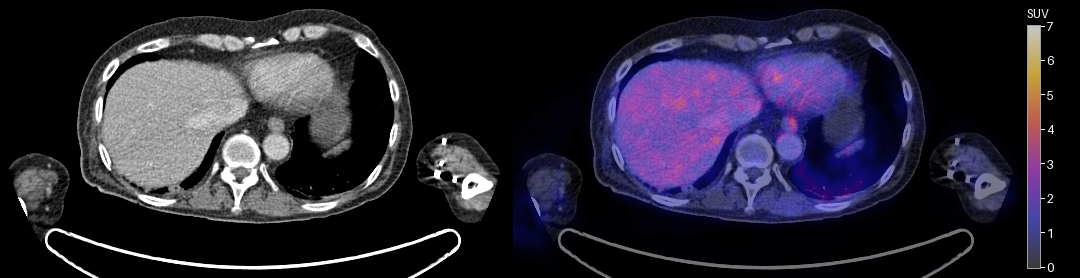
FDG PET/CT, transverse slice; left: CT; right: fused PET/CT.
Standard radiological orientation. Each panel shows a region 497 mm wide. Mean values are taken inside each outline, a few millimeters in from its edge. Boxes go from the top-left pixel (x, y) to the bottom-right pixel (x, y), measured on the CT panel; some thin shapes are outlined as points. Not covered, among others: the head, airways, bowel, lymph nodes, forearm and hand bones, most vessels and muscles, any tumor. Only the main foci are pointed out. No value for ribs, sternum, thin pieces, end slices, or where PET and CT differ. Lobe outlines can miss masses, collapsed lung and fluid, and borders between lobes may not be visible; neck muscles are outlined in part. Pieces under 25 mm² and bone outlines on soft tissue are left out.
Level of the lung bases and upper abdomen.
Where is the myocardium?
At (293, 60) to (336, 108).
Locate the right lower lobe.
Outline (220, 132) (221, 139) (206, 171) (198, 182) (183, 188) (180, 183) (199, 168) (211, 143) and (108, 67) to (124, 88) and (157, 187) to (165, 193).
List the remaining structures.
Stomach: (316, 114) to (344, 142)
Left lower lobe: (276, 75) to (392, 199); SUVmean about 0.9
Left upper lobe: (354, 50) to (384, 76)
Right ribs: (137, 40) to (167, 51) and (103, 60) to (118, 80) and (96, 98) to (102, 122) and (100, 146) to (110, 169) and (140, 195) to (175, 205)
Left ribs: (362, 40) to (378, 56) and (390, 81) to (398, 100) and (390, 124) to (396, 145) and (260, 165) to (275, 188) and (365, 166) to (379, 186) and (305, 203) to (335, 210)
Aorta: (263, 134) to (289, 160); SUVmean about 1.5
Sternum: (254, 40) to (277, 46)
Right deep back muscles: (190, 184) to (232, 208); SUVmean about 0.8
Right middle lobe: (120, 54) to (158, 68)
Liver: (103, 61) to (239, 186); SUVmean about 2.3
Right ventricle: (247, 52) to (319, 96); SUVmean about 2.0
Inferior vena cava: (211, 97) to (247, 126); SUVmean about 2.0
Left humerus: (462, 173) to (492, 199); SUVmean about 0.4
Vertebrae (parts of two levels): (222, 169) to (233, 177) and (243, 170) to (256, 180) and (222, 177) to (255, 203)
Left deep back muscles: (243, 189) to (293, 213); SUVmean about 1.2